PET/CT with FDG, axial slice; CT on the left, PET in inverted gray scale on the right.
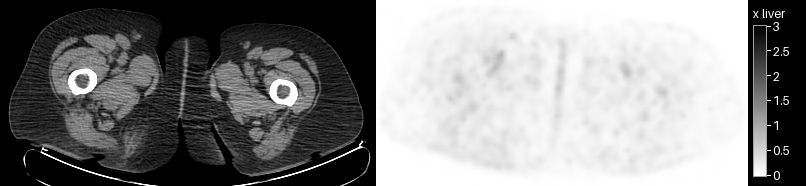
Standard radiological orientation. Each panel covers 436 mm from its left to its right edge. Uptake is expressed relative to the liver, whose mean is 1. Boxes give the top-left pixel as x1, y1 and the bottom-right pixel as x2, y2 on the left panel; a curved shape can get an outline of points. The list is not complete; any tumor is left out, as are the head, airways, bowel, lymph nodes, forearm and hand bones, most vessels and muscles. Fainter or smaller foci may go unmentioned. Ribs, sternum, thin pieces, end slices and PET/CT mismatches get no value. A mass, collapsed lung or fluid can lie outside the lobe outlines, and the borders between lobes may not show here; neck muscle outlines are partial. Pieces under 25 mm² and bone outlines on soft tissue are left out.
Level of the upper thighs, below the pelvic bones.
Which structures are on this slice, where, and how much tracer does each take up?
| Structure | Location | Uptake |
|---|---|---|
| left gluteus maximus | x1=259 y1=120 x2=291 y2=155 | mean uptake 0.2 times the liver's |
| right gluteus maximus | x1=66 y1=110 x2=114 y2=149 | mean uptake 0.3 times the liver's |
| left femur | x1=270 y1=79 x2=297 y2=106 | mean uptake 0.4 times the liver's |
| right femur | x1=68 y1=68 x2=96 y2=94 | mean uptake 0.4 times the liver's |